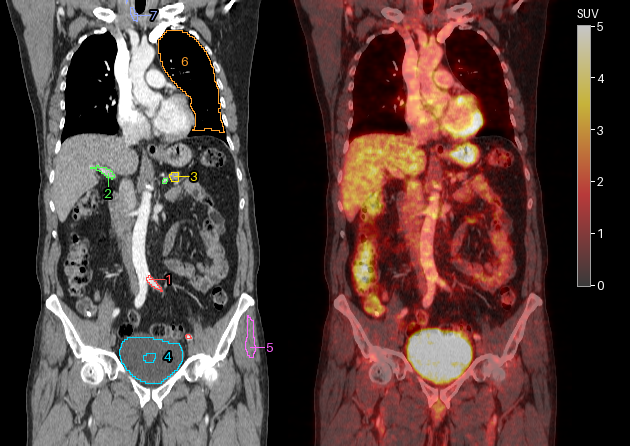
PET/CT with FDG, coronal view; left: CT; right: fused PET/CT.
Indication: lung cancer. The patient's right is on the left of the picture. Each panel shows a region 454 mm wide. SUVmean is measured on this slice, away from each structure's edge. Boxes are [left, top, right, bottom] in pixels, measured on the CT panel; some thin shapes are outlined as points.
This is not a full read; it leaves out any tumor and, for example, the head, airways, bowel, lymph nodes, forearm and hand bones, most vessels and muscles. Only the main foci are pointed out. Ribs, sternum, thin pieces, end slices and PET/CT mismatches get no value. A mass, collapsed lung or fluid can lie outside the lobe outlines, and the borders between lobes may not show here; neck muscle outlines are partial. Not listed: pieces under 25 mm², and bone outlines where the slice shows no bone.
The plane lies in the middle of the trunk.
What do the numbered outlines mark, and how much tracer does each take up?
1: left iliac or femoral artery
2: portal and splenic vein
3: pancreas, SUVmean 1.8
4: urinary bladder, peak above SUV 5, the top of the scale
5: left gluteus medius, SUVmean 0.6
6: left upper lobe, SUVmean 0.6
7: right thyroid lobe
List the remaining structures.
Liver: [52, 135, 137, 222]; SUVmean 2.9
Left lower lobe: outline 205,129 224,133 226,143 218,136 213,136 212,134 195,134 194,136 188,136 190,131 204,131
Right lower lobe: [61, 124, 117, 141]
Right middle lobe: [63, 88, 116, 134]; SUVmean 0.6
Right upper lobe: [65, 32, 116, 96]; SUVmean 0.5
Stomach: [162, 144, 191, 168]; SUVmean 4.3
Left thyroid lobe: [138, 6, 148, 23]
Myocardium: outline 174,94 181,94 187,97 193,112 194,123 183,138 162,140 155,134 155,131 159,131 164,135 173,135 181,131 186,125 186,112 181,103 178,100 168,100; SUVmean 3.6
Left atrium: [152, 101, 167, 126]
Right atrium: [117, 99, 147, 136]; SUVmean 2.2
Left ventricle: [157, 101, 185, 134] and [158, 103, 161, 108]; SUVmean 2.8
Aorta: [132, 186, 151, 276] and [129, 45, 159, 108]; SUVmean 2.1
Right iliac artery: [134, 279, 146, 306] and [113, 307, 119, 316]; SUVmean 2.1
Left external iliac vein: [188, 339, 193, 353]
Right iliac vein: [110, 334, 115, 344]
Right common iliac vein: [132, 289, 136, 293]
Inferior vena cava: [118, 178, 135, 280] and [122, 129, 142, 147]; SUVmean 2.1
Pulmonary artery: [144, 69, 163, 87]; SUVmean 2.1
Right gluteus medius: [43, 324, 53, 349]
Left gluteus minimus: [233, 319, 246, 364]; SUVmean 0.7
Right gluteus minimus: [52, 315, 65, 355]; SUVmean 0.8
Left iliopsoas: [193, 304, 235, 351] and [211, 377, 232, 409]; SUVmean 0.7
Right iliopsoas: [65, 298, 112, 348] and [68, 384, 89, 408]; SUVmean 0.8
Left hip bone: outline 242,292 246,292 250,296 253,304 249,304 239,315 234,328 234,336 229,343 225,357 217,361 216,359 210,361 200,376 195,379 190,381 184,376 174,379 168,393 161,399 161,408 158,408 157,403 152,398 153,390 156,390 164,382 171,379 192,354 203,352 209,356 214,355 221,340 221,335 235,318 236,307; SUVmean 1.1
Right ilium and acetabulum: outline 51,294 55,294 65,316 71,322 84,345 114,352 123,369 118,376 110,379 108,373 104,370 103,374 95,364 83,359 82,361 79,357 76,357 66,338 65,326 62,320 46,304 46,300; SUVmean 1.0
Right pubic bone: [132, 380, 148, 406]; SUVmean 1.5
Left clavicle: [158, 2, 182, 20]; SUVmean 0.8
Right clavicle: [93, 7, 114, 21]; SUVmean 0.9
Left femur: [204, 367, 217, 381]
Right femur: [80, 362, 103, 385]; SUVmean 0.6
Right ribs: [94, 28, 105, 33] and [79, 36, 86, 42] and [66, 52, 72, 59] and [61, 66, 67, 74] and [60, 82, 65, 89] and [60, 101, 64, 108] and [59, 118, 64, 128] and [55, 141, 59, 153] and [50, 171, 53, 183] and [50, 201, 53, 209] and [52, 230, 55, 237]
Left ribs: [171, 19, 178, 29] and [190, 30, 198, 38] and [205, 47, 211, 53] and [213, 62, 218, 72] and [217, 79, 221, 89] and [219, 97, 224, 108] and [221, 114, 226, 126] and [226, 137, 232, 149] and [236, 169, 240, 179] and [240, 199, 243, 207]
There is increased uptake outside the named organs at [68, 274, 79, 282], [72, 264, 80, 273], [76, 251, 79, 256] and [74, 259, 77, 261] (highest among them: peak above SUV 5, the top of the scale).